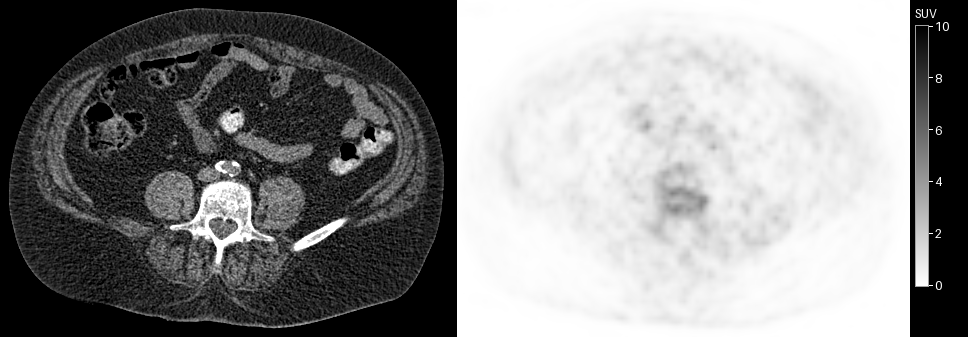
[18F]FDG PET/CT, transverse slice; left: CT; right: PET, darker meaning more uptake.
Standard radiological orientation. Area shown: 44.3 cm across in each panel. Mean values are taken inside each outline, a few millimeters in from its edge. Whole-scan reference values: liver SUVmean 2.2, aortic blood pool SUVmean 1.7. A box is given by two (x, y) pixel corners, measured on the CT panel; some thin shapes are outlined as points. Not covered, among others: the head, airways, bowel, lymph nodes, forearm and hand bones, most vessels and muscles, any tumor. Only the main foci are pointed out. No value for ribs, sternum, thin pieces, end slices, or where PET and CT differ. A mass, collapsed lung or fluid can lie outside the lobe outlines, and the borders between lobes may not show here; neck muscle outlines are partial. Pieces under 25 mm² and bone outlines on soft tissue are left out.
Lower abdomen, at the iliac crests.
| Structure | Location | Uptake |
|---|---|---|
| left common iliac artery | (229, 163)-(240, 176) | - |
| right common iliac artery | (215, 161)-(230, 173) | - |
| inferior vena cava | (200, 169)-(217, 179) | - |
| left deep back muscles | (224, 245)-(287, 290) | SUVmean 0.9 |
| right deep back muscles | (149, 237)-(213, 284) | SUVmean 0.8 |
| left psoas | (260, 177)-(302, 228) | SUVmean 0.9 |
| right psoas | (147, 172)-(194, 217) | SUVmean 0.9 |
| left ilium | outline (343, 217) (347, 217) (347, 220) (320, 241) (299, 250) (291, 250) (291, 246) (300, 238) | SUVmean 1.3 |
| vertebra | outline (218, 183) (236, 183) (247, 189) (251, 225) (273, 241) (254, 237) (248, 241) (243, 237) (242, 241) (229, 242) (222, 249) (217, 264) (217, 246) (210, 234) (194, 234) (185, 228) (172, 230) (171, 226) (193, 220) (200, 210) (204, 192) | SUVmean 3.0 away from the focus |
Focal uptake in the spine, at (212, 189)-(237, 197): peak SUV 4.8 in this picture.